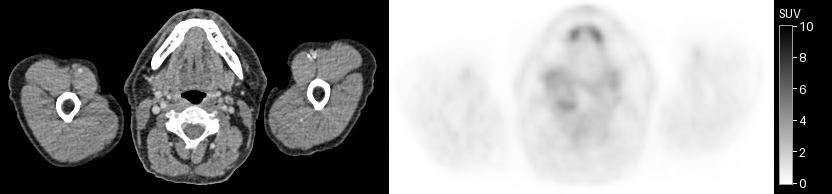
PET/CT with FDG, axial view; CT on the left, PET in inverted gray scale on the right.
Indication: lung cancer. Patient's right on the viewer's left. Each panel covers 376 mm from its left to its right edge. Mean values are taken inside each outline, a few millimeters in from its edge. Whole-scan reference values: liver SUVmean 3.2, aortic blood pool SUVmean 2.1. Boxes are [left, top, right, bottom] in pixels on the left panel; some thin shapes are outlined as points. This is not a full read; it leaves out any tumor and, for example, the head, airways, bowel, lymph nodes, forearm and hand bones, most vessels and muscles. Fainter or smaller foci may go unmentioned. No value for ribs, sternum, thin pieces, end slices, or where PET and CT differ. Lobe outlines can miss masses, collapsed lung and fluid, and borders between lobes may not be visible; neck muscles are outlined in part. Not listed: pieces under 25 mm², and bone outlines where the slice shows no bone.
Level of the upper cervical spine.
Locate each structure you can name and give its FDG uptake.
The left humerus is at [307, 78, 329, 109], SUVmean about 0.6. Right humerus [56, 92, 79, 121]: SUVmean about 0.7. Cervical vertebra, [166, 107, 218, 147], SUVmean about 2.1.
A focus of increased uptake lies at the level of the upper neck, over 4 cm in front of the spine, at [203, 30, 210, 39]; peak SUV 5.3 in this picture. A focus of increased uptake lies at the level of the upper neck, over 4 cm in front of the spine, near the midline, at [183, 31, 188, 37]; peak SUV 4.9 in this picture.